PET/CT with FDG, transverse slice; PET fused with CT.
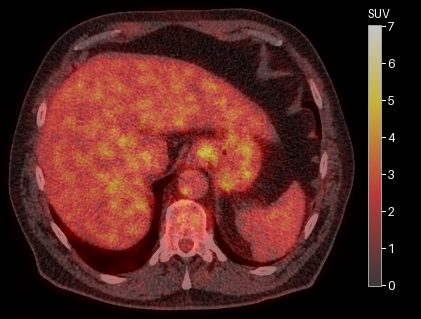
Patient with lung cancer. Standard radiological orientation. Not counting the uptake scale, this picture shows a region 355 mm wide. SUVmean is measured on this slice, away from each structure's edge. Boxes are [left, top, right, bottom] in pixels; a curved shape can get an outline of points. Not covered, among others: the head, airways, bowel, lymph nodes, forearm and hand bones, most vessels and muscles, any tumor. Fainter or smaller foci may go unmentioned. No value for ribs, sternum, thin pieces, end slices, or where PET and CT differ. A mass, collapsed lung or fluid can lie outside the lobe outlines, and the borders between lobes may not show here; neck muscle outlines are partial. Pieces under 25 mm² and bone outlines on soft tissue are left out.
Lower chest and upper abdomen.
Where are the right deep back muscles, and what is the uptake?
At [125, 262, 180, 295]; SUVmean 0.8.
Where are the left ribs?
At [310, 80, 321, 105] and [321, 152, 326, 176] and [305, 214, 317, 238] and [207, 235, 226, 261] and [251, 266, 277, 273].
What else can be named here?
Left lower lobe: [214, 231, 240, 262] and [305, 102, 318, 121]
Inferior vena cava: [133, 155, 155, 176]; SUVmean 3.0
Stomach: [191, 123, 260, 190]; SUVmean 3.2; within 1 cm of its outline or inside it: peak SUV 5.2 in this picture
Liver: [41, 52, 274, 248]; SUVmean 2.7
Right lower lobe: outline 167,177 170,178 161,191 157,238 143,264 133,270 111,273 91,267 54,219 53,214 64,231 84,245 102,251 127,251 138,245 150,231 158,199 156,185; SUVmean 0.9
Aorta: [178, 169, 207, 198]; SUVmean 2.4
Left deep back muscles: [193, 263, 252, 291]; SUVmean 0.9
Vertebrae (parts of two levels): [161, 200, 212, 261] and [182, 272, 190, 288]; SUVmean 2.6
Spleen: [234, 182, 304, 261]; SUVmean 2.3
Right ribs: [37, 102, 46, 124] and [36, 166, 43, 188] and [51, 222, 67, 247] and [150, 241, 163, 264] and [101, 274, 123, 282]